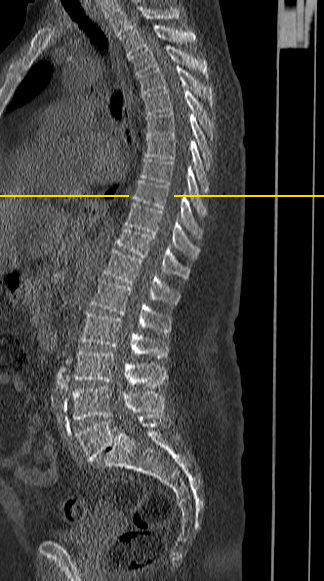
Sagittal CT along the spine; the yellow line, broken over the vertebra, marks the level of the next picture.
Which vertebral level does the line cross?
The line runs through the body of T9.
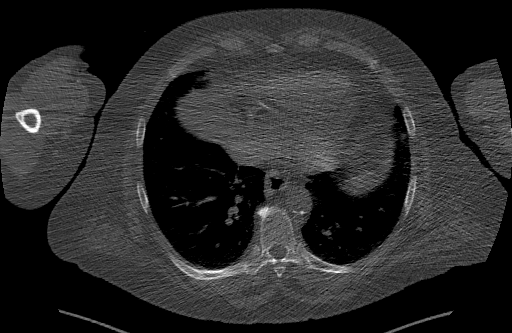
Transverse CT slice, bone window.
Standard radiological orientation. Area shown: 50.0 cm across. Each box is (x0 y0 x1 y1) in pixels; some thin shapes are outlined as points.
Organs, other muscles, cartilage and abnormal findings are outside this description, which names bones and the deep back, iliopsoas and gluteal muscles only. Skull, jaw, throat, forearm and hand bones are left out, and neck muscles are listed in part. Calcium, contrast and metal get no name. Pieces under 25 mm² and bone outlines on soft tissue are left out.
| Structure | Location |
|---|---|
| part of T8 | (274 267 283 275) |
| T9 vertebra | (245 211 307 274) |
| left 7th rib | (404 107 414 135) |
| left 8th rib | (404 176 416 213) |
| left 9th rib | outline 298,244 319,260 350,267 351,270 327,272 313,268 298,252 |
| right 7th rib | (137 119 144 145) |
| right 8th rib | (137 184 147 211) |
| right 9th rib | outline 256,246 259,251 243,272 220,278 195,278 181,270 170,258 173,256 201,271 219,271 246,260 |
| right humerus | (15 107 41 133) |
| left deep back muscles | (285 267 333 292) |
| right deep back muscles | (225 269 273 294) |